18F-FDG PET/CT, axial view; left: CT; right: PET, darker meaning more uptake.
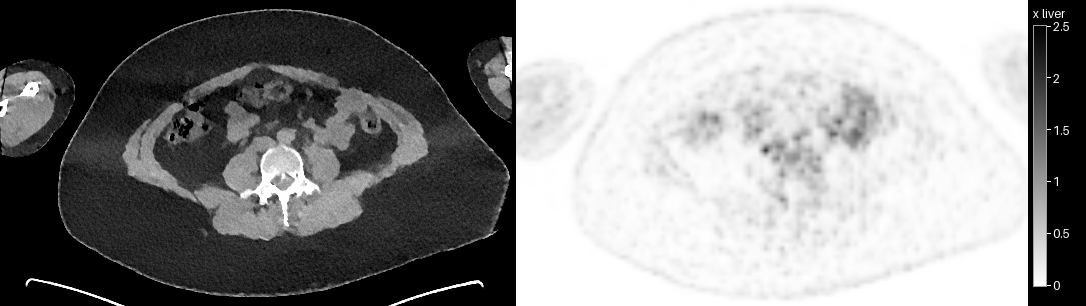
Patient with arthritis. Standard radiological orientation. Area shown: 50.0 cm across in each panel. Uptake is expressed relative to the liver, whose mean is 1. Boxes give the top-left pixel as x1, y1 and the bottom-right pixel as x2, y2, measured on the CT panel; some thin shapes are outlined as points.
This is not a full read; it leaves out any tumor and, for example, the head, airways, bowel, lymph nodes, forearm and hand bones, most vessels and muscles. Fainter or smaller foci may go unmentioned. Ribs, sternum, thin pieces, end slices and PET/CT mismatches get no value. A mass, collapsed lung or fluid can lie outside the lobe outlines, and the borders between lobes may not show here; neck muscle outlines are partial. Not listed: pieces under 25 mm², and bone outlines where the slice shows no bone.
Abdominal level.
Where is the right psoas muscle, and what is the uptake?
At x1=226 y1=150 x2=257 y2=188; about 0.2 x liver.
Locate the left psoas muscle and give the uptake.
At x1=304 y1=144 x2=337 y2=180; about 0.2 x liver.
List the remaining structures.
Left paraspinal muscles: x1=291 y1=189 x2=356 y2=232; about 0.2 x liver
Aorta: x1=278 y1=129 x2=294 y2=144
Right paraspinal muscles: x1=215 y1=200 x2=280 y2=237; about 0.2 x liver
Vertebra: outline 279,146 297,152 304,177 315,186 311,193 302,191 289,197 286,203 287,227 277,194 272,191 264,200 255,193 241,196 245,189 258,187 262,179 262,158; about 0.7 x liver
IVC: x1=253 y1=137 x2=274 y2=150